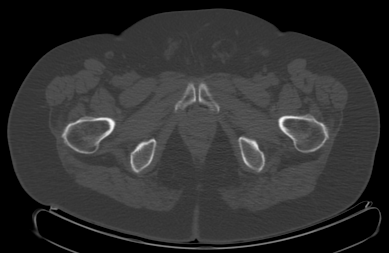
Axial CT, bone window.
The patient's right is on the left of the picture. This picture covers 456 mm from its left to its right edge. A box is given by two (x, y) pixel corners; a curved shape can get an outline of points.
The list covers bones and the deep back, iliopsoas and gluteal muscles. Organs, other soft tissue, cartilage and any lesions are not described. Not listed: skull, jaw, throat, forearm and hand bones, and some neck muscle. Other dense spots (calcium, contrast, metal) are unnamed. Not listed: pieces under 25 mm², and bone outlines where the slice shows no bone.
Pelvic level.
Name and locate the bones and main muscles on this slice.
The left ischium is at (238, 136)-(264, 172). The left pubic bone is at (198, 80)-(219, 112). Right ischium: (130, 139)-(155, 173). The right pubic bone is at (175, 82)-(195, 111). Left femur at (278, 114)-(328, 152). Right femur at (62, 116)-(115, 153). Left gluteus maximus: (223, 160)-(323, 209). Right gluteus maximus: (64, 157)-(177, 209). Left iliopsoas: (280, 85)-(300, 110). Right iliopsoas: (91, 88)-(112, 112).